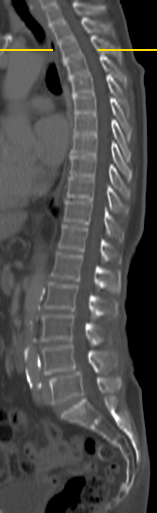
Sagittal CT along the spine; the yellow line, broken over the vertebra, marks the level of the next picture.
The slice is at T3.
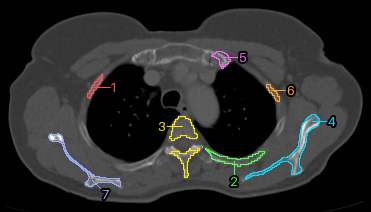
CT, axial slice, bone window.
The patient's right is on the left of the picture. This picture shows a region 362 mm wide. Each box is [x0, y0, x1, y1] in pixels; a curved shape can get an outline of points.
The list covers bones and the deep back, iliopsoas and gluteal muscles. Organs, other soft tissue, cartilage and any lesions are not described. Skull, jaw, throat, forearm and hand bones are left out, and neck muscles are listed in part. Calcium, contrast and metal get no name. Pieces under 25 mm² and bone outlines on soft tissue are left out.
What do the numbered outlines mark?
1: right 2nd rib
2: left 4th rib
3: T3 vertebra
4: left scapula
5: left 1st rib
6: left 2nd rib
7: right scapula
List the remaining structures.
Part of T4: [201, 154, 211, 161] and [166, 147, 176, 153] and [157, 158, 165, 164] and [191, 145, 199, 149]
Left 3rd rib: [275, 118, 284, 135]
Right 1st rib: [132, 53, 140, 63]
Right 3rd rib: [80, 124, 91, 144]
Right 4th rib: [117, 140, 168, 170]
Sternum: [154, 43, 203, 62]
Left deep back muscles: [189, 158, 213, 174]
Right deep back muscles: [155, 159, 180, 177]